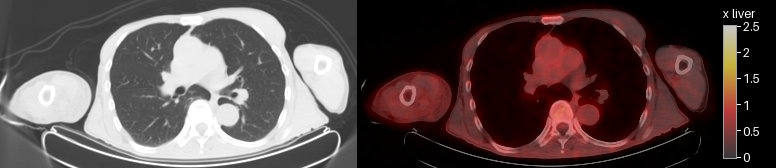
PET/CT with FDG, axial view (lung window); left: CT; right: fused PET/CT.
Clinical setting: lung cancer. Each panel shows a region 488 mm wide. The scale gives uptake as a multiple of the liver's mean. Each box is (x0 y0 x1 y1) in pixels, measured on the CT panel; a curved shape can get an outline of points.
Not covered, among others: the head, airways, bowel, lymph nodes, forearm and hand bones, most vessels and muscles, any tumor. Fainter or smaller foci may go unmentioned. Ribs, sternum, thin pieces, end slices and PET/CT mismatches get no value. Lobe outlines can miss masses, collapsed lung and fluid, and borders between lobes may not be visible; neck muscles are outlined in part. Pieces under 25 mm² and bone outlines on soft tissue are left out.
Chest.
Structures:
- Left lower lobe: (218 79 285 141); mean uptake 0.2 times the liver's
- Right lower lobe: (111 84 210 147); mean uptake 0.2 times the liver's
- Right middle lobe: (111 71 163 91)
- Left upper lobe: (190 18 283 90); mean uptake 0.1 times the liver's
- Right upper lobe: (110 23 189 86); mean uptake 0.2 times the liver's
- Aorta: (175 37 201 63) and (216 104 237 125); mean uptake 0.6 times the liver's
- Pulmonary artery: outline 208,49 217,51 220,56 220,65 217,68 195,81 169,86 171,80 184,75 and (240 90 246 98); mean uptake 0.7 times the liver's
- Left deep back muscles: (205 139 230 153); mean uptake 0.5 times the liver's
- Right deep back muscles: (174 140 198 155); mean uptake 0.5 times the liver's
- Left humerus: (314 55 331 73)
- Right humerus: (39 85 54 105); mean uptake 0.5 times the liver's
- Left scapula: (283 129 288 136)
- Sternum: (180 16 201 24)
- Vertebrae (parts of two levels): outline 199,100 204,102 210,110 210,123 214,132 206,134 208,125 199,121 194,126 197,134 179,145 192,127 189,109 194,102 and (198 138 205 147)
- Right ribs: (117 34 125 44) and (106 60 110 71) and (105 81 109 91) and (109 100 113 109) and (114 118 121 130) and (170 120 189 143) and (131 143 155 152)
- Left ribs: (253 26 263 36) and (272 46 280 56) and (282 66 288 75) and (285 87 289 99) and (278 111 285 127) and outline 215,120 223,132 236,140 247,143 261,140 264,142 255,146 243,146 224,140 213,126